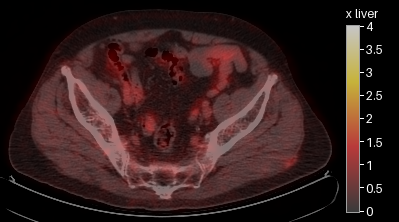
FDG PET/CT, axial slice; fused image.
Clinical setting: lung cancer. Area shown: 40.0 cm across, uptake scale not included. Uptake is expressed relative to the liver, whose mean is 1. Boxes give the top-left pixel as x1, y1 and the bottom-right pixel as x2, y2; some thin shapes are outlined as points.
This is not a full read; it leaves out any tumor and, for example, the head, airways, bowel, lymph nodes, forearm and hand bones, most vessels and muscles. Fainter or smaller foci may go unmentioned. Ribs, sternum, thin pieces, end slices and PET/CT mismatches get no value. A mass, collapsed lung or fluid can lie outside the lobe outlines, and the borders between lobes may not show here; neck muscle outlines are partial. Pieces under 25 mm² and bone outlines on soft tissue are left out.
The slice passes through the pelvis.
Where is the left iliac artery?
At x1=204 y1=101 x2=208 y2=105.
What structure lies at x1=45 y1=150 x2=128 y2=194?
Right gluteus maximus, mean uptake 0.4 times the liver's.
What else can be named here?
Left gluteus maximus: x1=200 y1=154 x2=290 y2=196; mean uptake 0.4 times the liver's
Right iliac vein: x1=123 y1=94 x2=132 y2=105
Left gluteus minimus: outline 277,87 285,91 286,98 279,108 276,120 257,136 239,144 238,141 264,118 271,94; mean uptake 0.4 times the liver's
Left gluteus medius: outline 287,99 295,103 299,113 300,134 297,142 289,149 227,160 249,141 278,124; mean uptake 0.4 times the liver's
Right gluteus medius: outline 45,85 52,88 52,108 56,118 97,150 99,157 94,158 68,148 49,147 36,139 33,129 35,106 40,90; mean uptake 0.5 times the liver's
Left iliopsoas: x1=213 y1=75 x2=266 y2=120; mean uptake 0.4 times the liver's
Sacrum: x1=123 y1=149 x2=203 y2=198; mean uptake 0.4 times the liver's
Left deep back muscles: x1=179 y1=191 x2=187 y2=196
Right gluteus minimus: outline 57,78 64,87 70,111 89,132 91,140 78,133 59,115 53,88 53,82; mean uptake 0.5 times the liver's
Right iliac artery: x1=123 y1=86 x2=128 y2=94
Right iliopsoas: x1=74 y1=68 x2=118 y2=112; mean uptake 0.5 times the liver's
Right ilium: outline 63,66 69,68 72,76 84,85 112,119 123,152 122,172 115,168 94,136 76,117 69,97 67,79 61,70; mean uptake 0.5 times the liver's
Left iliac vein: x1=202 y1=106 x2=210 y2=118
Left ilium: outline 272,74 276,75 276,79 257,124 222,153 213,167 205,173 201,162 210,140 209,135 221,123 247,106; mean uptake 0.4 times the liver's